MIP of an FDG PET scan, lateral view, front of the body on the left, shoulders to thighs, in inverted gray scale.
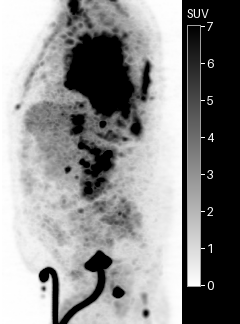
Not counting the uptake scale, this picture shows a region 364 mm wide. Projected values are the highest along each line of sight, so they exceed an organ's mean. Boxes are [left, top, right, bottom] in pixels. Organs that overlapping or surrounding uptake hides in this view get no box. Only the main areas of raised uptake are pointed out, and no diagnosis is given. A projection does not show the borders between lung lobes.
Organs that stand out:
- Liver: [18, 100, 122, 188]; projected value about SUV 3.2
- Kidney region: [77, 130, 119, 203]; peak over SUV 7, where the scale ends
There is a focus of increased uptake at the level of the pelvis (peak over SUV 7, where the scale ends), at [111, 284, 125, 298]. Increased uptake at the level of the chest covers [61, 11, 151, 123] (peak over SUV 7, where the scale ends). Increased uptake at the level of the lower chest or upper abdomen covers [58, 112, 89, 137] (peak over SUV 7, where the scale ends). There is a focus of increased uptake at the level of the lower neck (peak over SUV 7, where the scale ends), at [69, 0, 81, 14]. Focal uptake at the level of the region below the hip bones, at [142, 308, 148, 317]: peak over SUV 7, where the scale ends. A focus of increased uptake lies at the level of the lower neck, at [65, 0, 71, 11]; peak over SUV 7, where the scale ends.
Further increased uptake at [63, 165, 71, 174] (peak over SUV 7, where the scale ends) lies outside the named organs, though on this projection it may overlap them. There is also increased uptake at [59, 250, 112, 323], [38, 266, 58, 323], [76, 135, 97, 169], [127, 110, 143, 137] and [98, 120, 106, 129] on this projection (brightest of these: peak over SUV 7, where the scale ends).